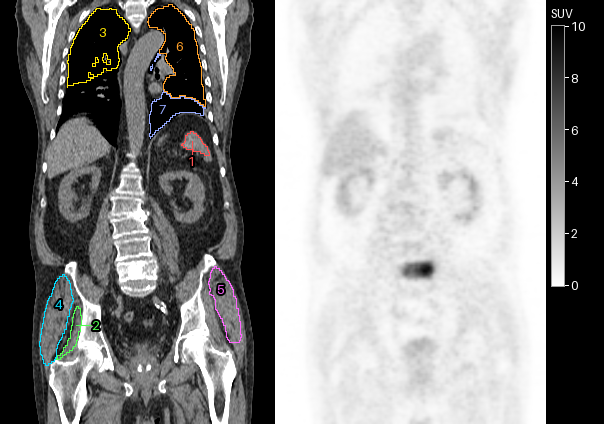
18F-FDG PET/CT, coronal view; CT on the left, PET in inverted gray scale on the right.
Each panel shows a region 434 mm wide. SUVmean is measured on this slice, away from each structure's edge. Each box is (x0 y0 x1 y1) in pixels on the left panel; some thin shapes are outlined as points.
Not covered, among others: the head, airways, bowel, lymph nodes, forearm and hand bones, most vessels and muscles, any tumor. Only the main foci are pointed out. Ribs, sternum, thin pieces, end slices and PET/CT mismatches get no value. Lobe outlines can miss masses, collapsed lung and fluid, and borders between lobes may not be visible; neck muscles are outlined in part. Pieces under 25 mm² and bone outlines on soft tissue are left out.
The plane lies in the back part of the trunk.
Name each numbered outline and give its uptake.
1: spleen
2: right gluteus minimus, mean SUV 1.0
3: upper lobe of the right lung, mean SUV 0.3
4: right gluteus medius, mean SUV 0.9
5: left gluteus medius, mean SUV 1.0
6: upper lobe of the left lung, mean SUV 0.5
7: lower lobe of the left lung, mean SUV 0.5
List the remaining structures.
Bladder: (137 343 145 348)
Left kidney: (159 171 203 222); mean SUV 2.2
Right kidney: (58 165 100 220); mean SUV 2.1
Liver: (46 120 109 177); mean SUV 2.0
Lower lobe of the right lung: (56 68 120 145); mean SUV 0.6
Stomach with its contents: (159 139 161 142)
Aorta: (123 30 163 155); mean SUV 1.6
Pulmonary artery: (157 60 171 72); mean SUV 1.5
Left gluteus minimus: (202 295 224 346); mean SUV 1.1
Left psoas muscle: (151 201 177 269); mean SUV 1.0
Left iliopsoas muscle: (178 272 197 301); mean SUV 0.9
Right psoas muscle: (90 204 111 277); mean SUV 1.1
Right iliopsoas muscle: (78 276 100 301); mean SUV 0.9
Left iliac bone and acetabulum: outline 206,253 211,255 215,261 209,273 204,275 201,280 200,295 203,306 203,320 208,332 207,339 190,339 182,347 182,350 180,349 179,359 175,361 173,359 175,343 178,339 182,322 181,306 195,292 199,284 200,270 204,265 204,255; mean SUV 1.1
Left ischiopubic ramus: (157 379 164 393)
Right iliac bone and acetabulum: outline 70,261 75,263 74,273 81,294 92,304 98,306 99,329 106,343 113,369 100,369 102,365 100,356 90,348 79,348 78,346 82,325 82,300 77,294 70,276 65,273 65,265; mean SUV 1.1
Right ischiopubic ramus: (125 383 131 395)
Sacrum: (121 285 154 295); mean SUV 1.2
Left femur: (182 336 235 423); mean SUV 0.8
Right femur: (49 345 102 423); mean SUV 0.8
Left humerus: (209 0 232 8); mean SUV 0.4
Right humerus: (43 0 51 3)
Left scapula: outline 207,0 214,8 225,9 223,40 227,72 223,102 220,102 223,83 217,41 208,12 and (194 0 200 3); mean SUV 0.9
Right scapula: outline 52,0 75,1 62,9 55,24 50,47 48,72 44,84 44,93 47,100 43,102 42,56 44,36 48,27 48,13 44,6; mean SUV 0.7
Vertebrae (parts of 8 levels): (126 0 145 18) and (131 19 142 25) and (124 165 137 172) and (117 174 142 192) and (110 197 142 215) and (110 214 147 237) and (115 236 151 260) and (117 259 156 280); mean SUV 1.6 outside the focus
Right ribs: (119 2 123 7) and (79 11 88 22) and (68 32 73 42) and (63 49 66 57) and (61 62 64 72) and (60 75 64 85) and (58 88 62 98) and (57 107 60 115) and (50 129 54 140) and (43 163 45 172) and (40 197 44 205)
Left ribs: (146 0 153 7) and (185 9 194 20) and (195 26 201 37) and (200 45 205 53) and (201 60 205 68) and (205 77 209 85) and (206 92 210 102) and (208 113 211 121) and (213 135 217 145) and (220 167 224 177) and (225 203 227 207)
There is a focus of increased uptake in the spine (SUV up to 9.5 here), at (127 261 158 277).